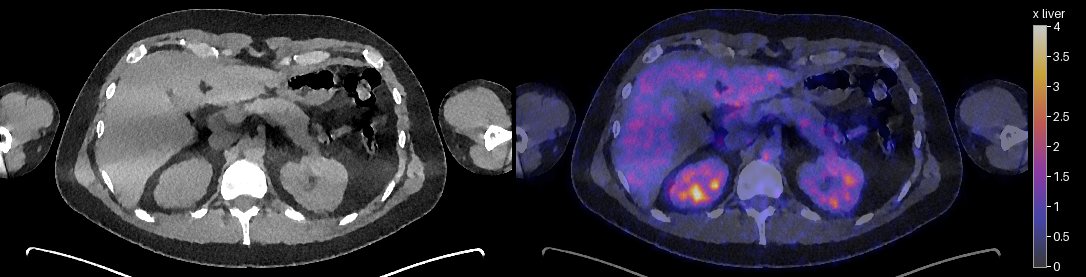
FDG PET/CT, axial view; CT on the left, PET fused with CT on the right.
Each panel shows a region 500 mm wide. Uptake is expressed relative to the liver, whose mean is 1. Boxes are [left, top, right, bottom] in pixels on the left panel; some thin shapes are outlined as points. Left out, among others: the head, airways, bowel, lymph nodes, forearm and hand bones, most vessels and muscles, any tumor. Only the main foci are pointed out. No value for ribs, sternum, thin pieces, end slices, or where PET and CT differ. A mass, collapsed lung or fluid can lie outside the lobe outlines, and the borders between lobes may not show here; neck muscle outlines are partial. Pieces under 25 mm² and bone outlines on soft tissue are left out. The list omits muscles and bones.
Abdominal level.
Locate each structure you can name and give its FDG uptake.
Gallbladder: [169, 93, 189, 108]. The left kidney is at [281, 154, 347, 210], mean uptake 1.3 times the liver's. Right kidney [153, 157, 212, 207]: mean uptake 1.9 times the liver's. Liver [101, 50, 289, 204]: here 1.0 times the whole liver's mean. The pancreas is at outline 259,97 283,97 297,105 307,117 304,136 311,142 311,147 296,142 283,125 261,110 236,116 238,122 224,118 224,111 229,106 241,106, mean uptake 0.7 times the liver's. Stomach [276, 68, 337, 104]: mean uptake 0.3 times the liver's. Aorta, [242, 140, 264, 159], mean uptake 1.0 times the liver's. Inferior vena cava, [209, 131, 232, 148], mean uptake 0.6 times the liver's. The portal and splenic vein is at [236, 111, 267, 121].
Increased uptake in or close to the left kidney lies at [314, 198, 320, 207] and [329, 175, 337, 184]; highest among them: peak uptake 2.6 times the liver's mean. On PET there is increased uptake at [162, 183, 193, 203], [168, 172, 177, 182] and [193, 178, 203, 189], in or next to the right kidney (brightest of these: peak above 4 times the liver's mean, the top of the scale).